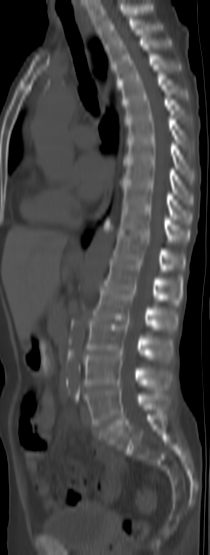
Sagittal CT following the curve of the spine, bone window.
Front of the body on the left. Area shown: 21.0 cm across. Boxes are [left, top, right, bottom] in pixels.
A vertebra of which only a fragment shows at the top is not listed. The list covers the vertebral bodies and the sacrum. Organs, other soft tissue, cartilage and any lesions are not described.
[{"structure": "C7", "location": "[86, 0, 100, 11] (cut by the top edge)"}, {"structure": "T1", "location": "[93, 14, 108, 29]"}, {"structure": "T2", "location": "[100, 30, 119, 44]"}, {"structure": "T3", "location": "[109, 45, 127, 64]"}, {"structure": "T4", "location": "[115, 63, 137, 80]"}, {"structure": "T5", "location": "[121, 80, 144, 99]"}, {"structure": "T6", "location": "[127, 100, 150, 119]"}, {"structure": "T7", "location": "[128, 120, 154, 139]"}, {"structure": "T8", "location": "[129, 140, 155, 159]"}, {"structure": "T9", "location": "[126, 165, 154, 184]"}, {"structure": "T10", "location": "[123, 185, 152, 209]"}, {"structure": "T11", "location": "[121, 214, 149, 234]"}, {"structure": "T12", "location": "[116, 235, 146, 259]"}, {"structure": "L1", "location": "[106, 265, 139, 289]"}, {"structure": "L2", "location": "[95, 294, 132, 319]"}, {"structure": "L3", "location": "[87, 325, 126, 354]"}, {"structure": "L4", "location": "[86, 355, 122, 384]"}, {"structure": "L5", "location": "[86, 390, 122, 421]"}, {"structure": "sacrum and coccyx", "location": "[99, 415, 197, 544]"}]